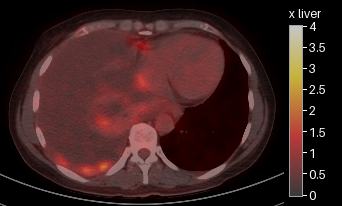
FDG PET/CT, transverse slice; fused image.
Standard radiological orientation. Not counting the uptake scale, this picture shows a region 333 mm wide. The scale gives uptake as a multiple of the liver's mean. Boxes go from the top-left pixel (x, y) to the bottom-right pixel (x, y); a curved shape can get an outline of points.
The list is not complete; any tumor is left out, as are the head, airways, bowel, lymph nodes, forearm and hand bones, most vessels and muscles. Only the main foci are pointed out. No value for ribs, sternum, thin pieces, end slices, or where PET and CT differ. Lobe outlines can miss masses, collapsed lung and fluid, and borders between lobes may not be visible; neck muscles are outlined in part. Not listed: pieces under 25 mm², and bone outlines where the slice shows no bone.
The slice passes through the chest.
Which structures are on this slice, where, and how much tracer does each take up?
Outlined structures:
Left lower lobe: (160, 82) to (248, 170); mean uptake 0.3 times the liver's
Left upper lobe: (222, 43) to (246, 85)
Myocardium: outline (205, 40) (214, 42) (222, 50) (224, 73) (218, 88) (209, 98) (199, 103) (191, 103) (183, 99) (174, 87) (171, 71) (188, 49)
Right atrium: (136, 56) to (170, 91); mean uptake 0.8 times the liver's
Left ventricle: (177, 47) to (219, 96); mean uptake 0.7 times the liver's
Right ventricle: (148, 33) to (205, 71); mean uptake 0.6 times the liver's
Aorta: (155, 114) to (173, 134); mean uptake 0.7 times the liver's
Left deep back muscles: (149, 166) to (185, 185); mean uptake 0.3 times the liver's
Right deep back muscles: (108, 167) to (141, 185); mean uptake 0.3 times the liver's
Vertebrae (parts of two levels): (129, 124) to (156, 162) and (140, 165) to (149, 182)
Right ribs: (77, 28) to (86, 35) and (40, 57) to (50, 75) and (33, 92) to (38, 111) and (36, 128) to (45, 147) and (104, 148) to (130, 175) and (58, 166) to (87, 182)
Left ribs: (204, 24) to (217, 33) and (240, 55) to (250, 74) and (248, 91) to (253, 109) and (241, 124) to (250, 143) and (156, 146) to (177, 169) and (198, 165) to (224, 178)
A focus of increased uptake lies in the chest, right of the midline, next to a right rib, at (97, 162) to (108, 170); peak uptake 2.3 times the liver's mean. Focal uptake in the chest, right of the midline, at (82, 167) to (92, 173): peak uptake 1.9 times the liver's mean. A focus of increased uptake lies in the chest, right of the midline, at (98, 119) to (108, 126); peak uptake 1.7 times the liver's mean. There is a focus of increased uptake in the chest, right of the midline, next to a right rib (peak uptake 1.5 times the liver's mean), at (60, 159) to (65, 163).